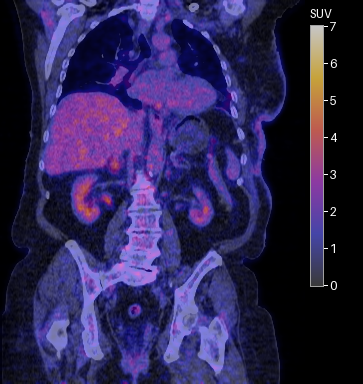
18F-FDG PET/CT, coronal slice; fused image.
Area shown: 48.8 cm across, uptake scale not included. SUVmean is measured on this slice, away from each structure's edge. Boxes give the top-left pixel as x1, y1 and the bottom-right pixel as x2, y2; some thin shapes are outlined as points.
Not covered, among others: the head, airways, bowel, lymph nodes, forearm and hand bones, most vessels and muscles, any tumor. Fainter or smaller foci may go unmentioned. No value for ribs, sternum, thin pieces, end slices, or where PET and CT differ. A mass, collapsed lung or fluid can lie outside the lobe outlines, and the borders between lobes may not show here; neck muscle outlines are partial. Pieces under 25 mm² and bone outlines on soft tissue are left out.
The plane lies in the middle of the trunk.
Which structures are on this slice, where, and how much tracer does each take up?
Left adrenal at x1=164 y1=167 x2=170 y2=179. Right adrenal at x1=120 y1=155 x2=123 y2=164. Left kidney, x1=188 y1=187 x2=213 y2=226, mean SUV 2.7, similar to the liver. Right kidney x1=70 y1=172 x2=98 y2=224: mean SUV 2.9, similar to the liver. Liver x1=44 y1=92 x2=131 y2=173 and x1=132 y1=135 x2=141 y2=147: mean SUV 2.8. The lower lobe of the right lung is at x1=60 y1=71 x2=140 y2=108, mean SUV 0.9, well below the liver. Upper lobe of the left lung, outline 173,21 180,21 190,30 198,32 211,45 219,62 225,89 230,96 228,110 217,106 223,100 223,96 209,81 200,76 183,72 178,65 182,49 173,36 173,30 171,29, mean SUV 0.8, well below the liver. Upper lobe of the right lung x1=68 y1=15 x2=131 y2=74: mean SUV 0.7, well below the liver. The pancreas is at x1=182 y1=161 x2=189 y2=168. Spleen x1=225 y1=148 x2=239 y2=179: mean SUV 1.9, below the liver. Stomach with its contents, x1=169 y1=118 x2=208 y2=153, mean SUV 1.1, well below the liver. The heart muscle is at outline 182,77 199,77 208,82 215,94 214,102 205,110 190,113 189,115 179,115 170,111 169,107 175,107 176,109 194,107 206,98 206,92 198,83 193,81 178,83, mean SUV 1.7, below the liver. Left atrium, x1=133 y1=71 x2=175 y2=104, mean SUV 2.0, below the liver. The left ventricle is at x1=170 y1=82 x2=205 y2=108, mean SUV 2.2, below the liver. Aorta, x1=146 y1=131 x2=163 y2=173 and x1=152 y1=34 x2=169 y2=48, mean SUV 2.1, below the liver. IVC outline 141,111 144,112 144,115 141,120 139,136 132,140 130,147 126,147 117,155 116,164 112,164 115,160 112,154 117,150 121,150 129,139 132,114: mean SUV 2.2, below the liver. The portal or splenic vein is at x1=171 y1=157 x2=181 y2=166. The pulmonary artery is at x1=159 y1=51 x2=173 y2=65, mean SUV 1.8, below the liver. Left gluteus medius, x1=206 y1=266 x2=233 y2=312, mean SUV 1.0. Right gluteus medius x1=39 y1=247 x2=75 y2=317: mean SUV 0.9. Left gluteus minimus, x1=196 y1=279 x2=206 y2=312, mean SUV 0.8. Left psoas muscle x1=160 y1=210 x2=178 y2=271: mean SUV 1.2. Left iliopsoas muscle, x1=173 y1=260 x2=199 y2=286, mean SUV 1.0. The right psoas muscle is at x1=105 y1=200 x2=126 y2=254, mean SUV 0.9. Right iliacus muscle at x1=87 y1=255 x2=97 y2=267. Left iliac bone, acetabulum and ischium, outline 208,251 215,251 220,257 220,263 204,272 199,279 192,298 197,309 196,314 187,320 191,331 183,335 178,347 177,359 170,362 164,361 163,352 169,344 171,320 173,319 174,290 180,287 195,271, mean SUV 1.4. The right iliac bone and ischium are at outline 68,240 74,240 76,246 83,253 91,271 99,272 101,289 95,296 92,306 95,327 97,328 97,346 102,354 100,359 93,359 85,353 84,341 82,340 84,324 81,319 82,309 84,308 82,275 70,249 65,246 65,242, mean SUV 1.5. Sacrum x1=100 y1=264 x2=155 y2=287: mean SUV 1.9. Left clavicle at x1=189 y1=4 x2=197 y2=10. Right clavicle: x1=77 y1=0 x2=95 y2=6. Left femur x1=184 y1=313 x2=227 y2=374: mean SUV 1.3. Right femur, x1=46 y1=320 x2=67 y2=357, mean SUV 0.9. Left humerus x1=223 y1=0 x2=244 y2=16: mean SUV 1.2. The right humerus is at x1=51 y1=0 x2=63 y2=6. The right scapula is at outline 68,0 73,0 76,4 79,2 84,4 84,10 81,16 75,16 66,24 46,78 45,60 59,21 57,9, mean SUV 1.3. Vertebrae (parts of 7 levels), x1=140 y1=0 x2=158 y2=5 and x1=140 y1=6 x2=155 y2=18 and x1=134 y1=170 x2=147 y2=186 and x1=129 y1=189 x2=156 y2=209 and x1=129 y1=212 x2=159 y2=229 and x1=126 y1=230 x2=158 y2=252 and x1=119 y1=249 x2=154 y2=269, mean SUV 1.9. The right ribs are at x1=133 y1=4 x2=137 y2=10 and x1=109 y1=7 x2=126 y2=16 and x1=90 y1=22 x2=97 y2=27 and x1=77 y1=34 x2=84 y2=42 and x1=68 y1=49 x2=74 y2=55 and x1=62 y1=60 x2=67 y2=66 and x1=60 y1=71 x2=64 y2=81 and x1=56 y1=86 x2=61 y2=96 and x1=49 y1=105 x2=55 y2=115 and x1=43 y1=129 x2=47 y2=141 and x1=39 y1=159 x2=43 y2=169 and x1=46 y1=191 x2=48 y2=198. Left ribs at x1=183 y1=21 x2=191 y2=27 and x1=202 y1=32 x2=208 y2=38 and x1=213 y1=45 x2=219 y2=53 and x1=220 y1=62 x2=225 y2=70 and x1=225 y1=75 x2=230 y2=85 and x1=231 y1=92 x2=236 y2=102 and x1=231 y1=107 x2=236 y2=117 and x1=237 y1=127 x2=243 y2=138 and x1=241 y1=154 x2=245 y2=164 and x1=239 y1=178 x2=241 y2=181.
On PET there is increased uptake at x1=79 y1=206 x2=82 y2=209 and x1=86 y1=208 x2=89 y2=214, in or next to the right kidney (brightest of these: SUV up to 4.7 here).